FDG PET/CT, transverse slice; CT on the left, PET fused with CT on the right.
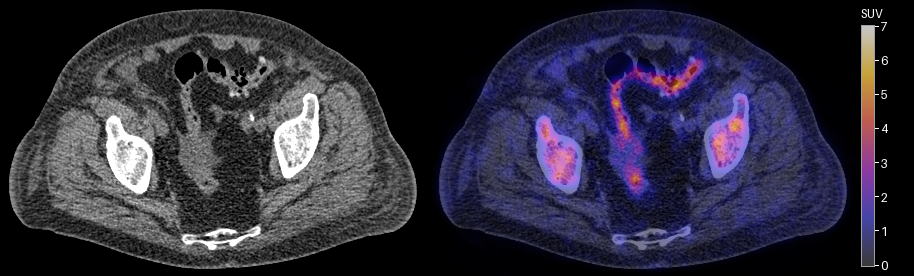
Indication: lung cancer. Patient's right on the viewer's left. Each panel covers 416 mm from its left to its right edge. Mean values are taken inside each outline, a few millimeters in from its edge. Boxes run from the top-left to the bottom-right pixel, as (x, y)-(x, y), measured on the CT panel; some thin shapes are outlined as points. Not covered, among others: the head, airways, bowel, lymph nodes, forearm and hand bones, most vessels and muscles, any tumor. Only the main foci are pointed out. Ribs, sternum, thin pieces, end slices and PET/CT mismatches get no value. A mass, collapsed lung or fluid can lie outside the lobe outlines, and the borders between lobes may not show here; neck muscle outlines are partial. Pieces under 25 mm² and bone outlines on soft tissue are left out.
Pelvic level.
| Structure | Location | Uptake |
|---|---|---|
| left external iliac artery | (245, 109)-(257, 120) | - |
| right external iliac artery | (147, 109)-(157, 120) | - |
| left external iliac vein | (241, 118)-(264, 131) | - |
| right external iliac vein | (155, 118)-(168, 135) | - |
| left gluteus maximus | (265, 169)-(371, 242) | SUVmean 0.6 |
| right gluteus maximus | outline (55, 187) (66, 187) (140, 213) (175, 235) (181, 245) (174, 248) (159, 245) (62, 211) (53, 202) | SUVmean 0.5 |
| left gluteus medius | (310, 96)-(368, 182) | SUVmean 0.6 |
| right gluteus medius | (48, 127)-(92, 191) | SUVmean 0.5 |
| left gluteus minimus | (312, 95)-(338, 168) | SUVmean 0.8 |
| right gluteus minimus | (81, 120)-(118, 185) | SUVmean 0.6 |
| left iliopsoas | (267, 75)-(320, 125) | SUVmean 0.8 |
| right iliopsoas | (98, 100)-(152, 139) | SUVmean 0.9 |
| left ilium | (275, 93)-(318, 177) | SUVmean 2.7 |
| right ilium | (105, 116)-(152, 192) | SUVmean 2.8 |
| sacrum | (182, 226)-(260, 248) | SUVmean 0.6 |